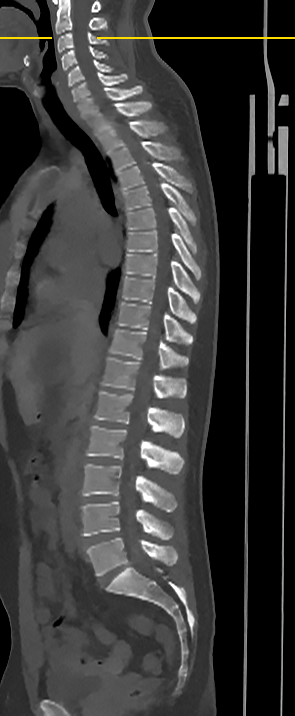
The yellow line on this side view shows where the following axial slice lies.
The slice is at C3.
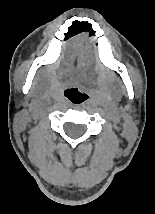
Transverse CT slice, soft-tissue window.
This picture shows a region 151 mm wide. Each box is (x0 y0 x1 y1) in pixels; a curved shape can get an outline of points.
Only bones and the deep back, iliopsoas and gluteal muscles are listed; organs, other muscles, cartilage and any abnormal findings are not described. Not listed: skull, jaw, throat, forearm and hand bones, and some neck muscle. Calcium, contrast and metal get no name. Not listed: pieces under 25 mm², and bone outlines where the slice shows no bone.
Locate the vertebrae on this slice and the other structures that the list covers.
C3 vertebra at (49 109 104 151).